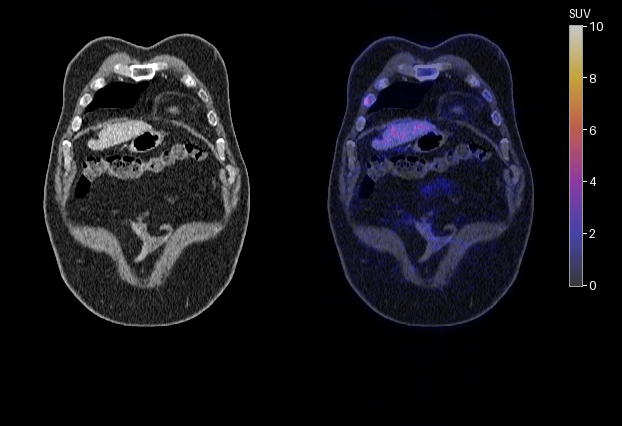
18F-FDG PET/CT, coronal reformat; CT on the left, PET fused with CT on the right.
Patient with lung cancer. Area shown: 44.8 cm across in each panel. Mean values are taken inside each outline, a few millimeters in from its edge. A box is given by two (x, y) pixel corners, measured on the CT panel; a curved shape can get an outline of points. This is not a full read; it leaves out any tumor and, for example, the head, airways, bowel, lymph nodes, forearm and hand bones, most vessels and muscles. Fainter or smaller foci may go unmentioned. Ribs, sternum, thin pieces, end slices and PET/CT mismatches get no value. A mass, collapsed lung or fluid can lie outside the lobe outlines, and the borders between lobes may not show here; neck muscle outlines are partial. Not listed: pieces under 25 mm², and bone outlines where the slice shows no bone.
The plane lies in the front part of the trunk.
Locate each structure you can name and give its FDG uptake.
Structures:
- Liver: (87, 122)-(151, 149); mean SUV 2.4
- Middle lobe of the right lung: (87, 84)-(146, 110); mean SUV 0.3
- Upper lobe of the right lung: (106, 84)-(126, 89)
- Stomach with its contents: (129, 129)-(163, 151); mean SUV 0.3
- Right ventricle: (169, 107)-(178, 112)
- Sternum: (130, 64)-(154, 80)
- Right ribs: (91, 79)-(100, 87) and (80, 94)-(90, 106) and (72, 116)-(79, 127)
- Left ribs: (187, 77)-(195, 85) and (199, 90)-(206, 100) and (207, 111)-(215, 125) and (216, 139)-(223, 144)